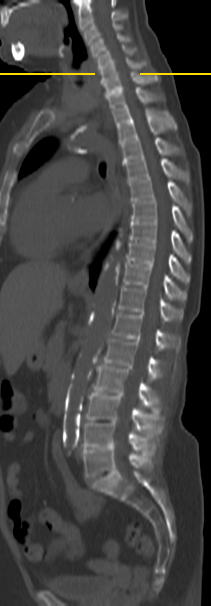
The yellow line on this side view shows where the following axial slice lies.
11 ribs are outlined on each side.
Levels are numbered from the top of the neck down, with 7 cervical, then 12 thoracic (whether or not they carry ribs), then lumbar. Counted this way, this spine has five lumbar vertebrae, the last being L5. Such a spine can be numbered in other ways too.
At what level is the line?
The line runs through the body of C6.
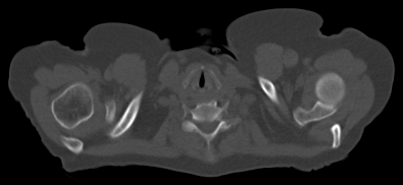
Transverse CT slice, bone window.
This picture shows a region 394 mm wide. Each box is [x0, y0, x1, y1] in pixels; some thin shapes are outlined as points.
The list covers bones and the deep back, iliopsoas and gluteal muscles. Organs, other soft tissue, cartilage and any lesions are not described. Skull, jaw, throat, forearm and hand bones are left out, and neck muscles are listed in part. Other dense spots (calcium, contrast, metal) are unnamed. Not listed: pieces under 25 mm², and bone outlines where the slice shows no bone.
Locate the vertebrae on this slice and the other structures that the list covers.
Anatomy:
C6: [179, 100, 231, 121]
Part of C7: outline 230,118 239,118 239,120 230,127 217,131 209,144 199,131 182,127 184,121 190,121 202,134 212,134 220,121
Left clavicle: [258, 76, 279, 105]
Right clavicle: outline 140,92 142,94 130,125 121,134 110,137 107,129 122,117
Left humerus: [314, 72, 345, 105]
Right humerus: [51, 82, 93, 129]
Left scapula: [294, 100, 339, 125] and [330, 123, 341, 147]
Right scapula: [61, 136, 82, 153] and [104, 103, 115, 127]
Left paraspinal muscles (part): [217, 134, 244, 154]
Right paraspinal muscles (part): [173, 132, 201, 153]